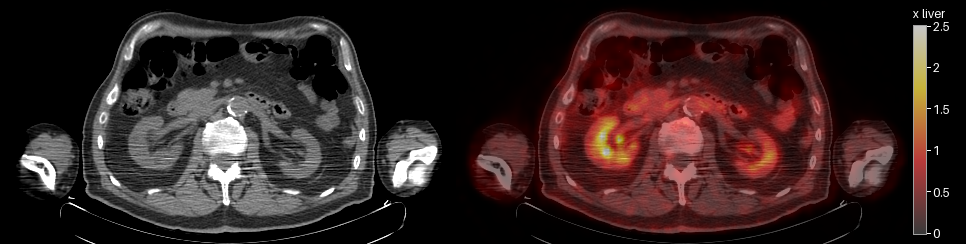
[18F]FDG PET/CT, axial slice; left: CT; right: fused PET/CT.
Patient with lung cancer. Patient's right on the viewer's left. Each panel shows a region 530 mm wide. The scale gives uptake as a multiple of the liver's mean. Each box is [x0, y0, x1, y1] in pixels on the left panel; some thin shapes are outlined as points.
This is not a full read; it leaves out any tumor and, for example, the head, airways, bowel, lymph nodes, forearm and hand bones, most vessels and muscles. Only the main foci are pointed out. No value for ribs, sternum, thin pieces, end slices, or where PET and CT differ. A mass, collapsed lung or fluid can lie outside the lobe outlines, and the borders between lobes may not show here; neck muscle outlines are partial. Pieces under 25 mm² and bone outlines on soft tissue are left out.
Abdominal level.
| Structure | Location | Uptake |
|---|---|---|
| left kidney | [278, 129, 321, 177] | mean uptake 1.1 times the liver's |
| right kidney | [128, 116, 182, 168] | mean uptake 1.3 times the liver's |
| pancreas | [180, 88, 215, 105] | mean uptake 0.8 times the liver's |
| aorta | [227, 96, 248, 115] | mean uptake 0.8 times the liver's |
| inferior vena cava | [194, 101, 217, 115] | - |
| left deep back muscles | [231, 176, 292, 214] | mean uptake 0.3 times the liver's |
| right deep back muscles | [150, 180, 219, 213] | mean uptake 0.4 times the liver's |
| left psoas | [248, 132, 256, 158] | - |
| right psoas | [191, 137, 200, 164] | - |
| left humerus | [393, 146, 436, 185] | mean uptake 0.2 times the liver's |
| right humerus | [22, 155, 54, 188] | mean uptake 0.1 times the liver's |
| vertebrae (parts of two levels) | [203, 118, 245, 152] and [232, 163, 241, 177] and [208, 165, 215, 175] and [213, 168, 234, 204] | mean uptake 0.8 times the liver's |
| right ribs | [107, 88, 116, 103] and [99, 112, 106, 122] and [98, 136, 102, 147] and [110, 176, 118, 185] and [148, 189, 158, 193] | - |
| left ribs | [356, 97, 363, 113] and [360, 129, 364, 139] and [354, 156, 359, 167] and [320, 188, 333, 196] and [284, 191, 299, 193] | - |
Increased uptake in or close to the right kidney lies at [143, 131, 149, 141] and [146, 147, 153, 155]; highest among them: peak above 2.5 times the liver's mean, the top of the scale.